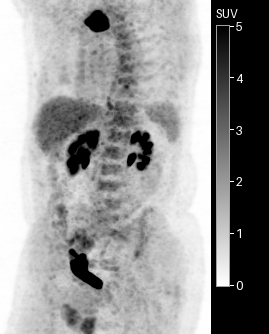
MIP of an FDG PET scan, left anterior oblique view, rotated 35°, from the shoulders to the upper thighs; darker means more uptake.
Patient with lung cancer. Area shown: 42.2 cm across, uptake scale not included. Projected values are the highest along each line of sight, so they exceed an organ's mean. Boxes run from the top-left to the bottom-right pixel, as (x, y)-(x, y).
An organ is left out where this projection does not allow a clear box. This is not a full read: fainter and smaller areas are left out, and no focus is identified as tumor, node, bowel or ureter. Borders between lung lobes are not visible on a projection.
[{"structure": "liver", "location": "(34, 97)-(107, 163)", "uptake": "projected value about SUV 2.9"}, {"structure": "spleen", "location": "(137, 99)-(181, 147)", "uptake": "projected value about SUV 2.0"}, {"structure": "right kidney", "location": "(61, 123)-(104, 177)", "uptake": "peak above SUV 5, the top of the scale"}, {"structure": "left kidney", "location": "(125, 123)-(157, 172)", "uptake": "peak above SUV 5, the top of the scale"}, {"structure": "urinary bladder", "location": "(67, 248)-(103, 289)", "uptake": "peak above SUV 5, the top of the scale"}]
Increased uptake in the chest, right of the midline covers (82, 9)-(110, 33) (peak above SUV 5, the top of the scale).